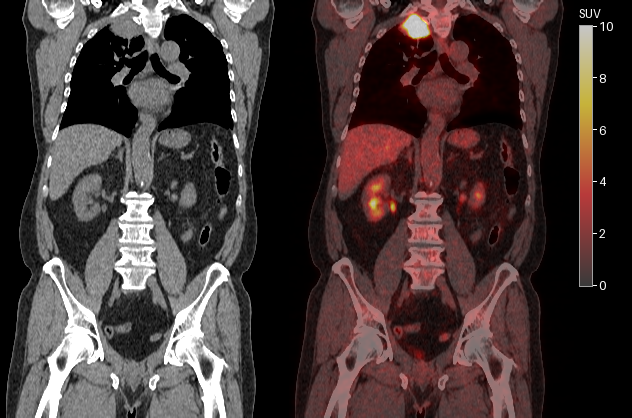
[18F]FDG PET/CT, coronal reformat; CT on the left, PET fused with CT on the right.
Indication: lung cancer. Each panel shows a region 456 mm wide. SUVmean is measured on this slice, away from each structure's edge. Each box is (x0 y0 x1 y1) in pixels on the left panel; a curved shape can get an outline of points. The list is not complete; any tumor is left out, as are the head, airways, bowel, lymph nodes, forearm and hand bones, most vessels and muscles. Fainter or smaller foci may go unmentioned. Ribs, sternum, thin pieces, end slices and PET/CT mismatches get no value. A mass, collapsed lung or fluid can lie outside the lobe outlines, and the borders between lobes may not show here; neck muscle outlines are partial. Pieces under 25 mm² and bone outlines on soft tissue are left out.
The plane lies in the middle of the trunk.
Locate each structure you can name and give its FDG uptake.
The left adrenal gland is at (158 152 164 160). Right adrenal gland at (115 148 123 162). Left kidney, (179 182 196 207), SUVmean 2.9. The right kidney is at (72 174 100 220), SUVmean 3.5. Liver, (49 126 121 200), SUVmean 2.6. Left lower lobe, (158 82 232 130), SUVmean 0.4. Right lower lobe, (60 79 135 136), SUVmean 0.6. The right middle lobe is at (78 75 113 87) and (71 79 76 80). Left upper lobe, (164 15 228 91), SUVmean 0.4. Right upper lobe, (71 28 142 78), SUVmean 0.5. Pancreas: (188 154 192 156). Stomach, (158 129 189 147), SUVmean 2.3. The left atrium is at (129 81 165 108), SUVmean 1.5. Aorta, (131 118 155 185) and (161 41 179 61), SUVmean 1.7. Left iliac vein (146 276 166 308): SUVmean 1.3. Right iliac vein at (108 279 118 305). Portal and splenic vein: (180 154 187 158). Pulmonary artery, (168 64 188 78) and (118 71 127 78), SUVmean 1.4. The left gluteus medius is at (218 281 236 348), SUVmean 1.0. The right gluteus medius is at (26 277 51 350), SUVmean 0.9. The left gluteus minimus is at (202 294 221 350), SUVmean 1.0. The right gluteus minimus is at (50 285 66 340), SUVmean 1.0. Left iliopsoas, (154 212 206 310), SUVmean 0.9. Right iliopsoas, (65 221 116 310), SUVmean 0.9. Left ilium and acetabulum, outline 213,262 222,264 228,275 226,280 223,280 211,292 203,307 199,319 199,329 202,332 202,336 200,338 185,338 177,346 173,347 180,360 179,365 164,363 164,354 174,327 176,315 181,309 189,306 203,290 207,278 207,270, SUVmean 1.2. Left inferior pubic (ischiopubic) ramus and ischium, (148 373 158 389), SUVmean 1.1. Right ilium and acetabulum, outline 52,257 57,257 63,266 63,275 67,288 82,306 91,311 94,317 100,346 102,347 102,359 91,361 90,358 97,350 96,345 91,344 84,336 68,335 68,332 65,331 68,325 67,307 56,281 43,269 44,264 50,261, SUVmean 1.3. Right inferior pubic (ischiopubic) ramus and ischium at (111 373 117 389). Left clavicle at (195 0 202 3). Right clavicle at (91 0 100 6). Left femur (175 336 225 417): SUVmean 0.8. The right femur is at (35 332 92 417), SUVmean 0.8. Left humerus, (223 0 253 12), SUVmean 0.5. The right humerus is at (41 0 73 18), SUVmean 0.5. The left scapula is at (224 7 241 21), SUVmean 1.0. The right scapula is at (56 13 73 27) and (80 0 88 5), SUVmean 1.1. Vertebrae (parts of 9 levels), (131 0 141 1) and (125 0 175 16) and (142 17 161 31) and (150 32 159 36) and (126 191 136 196) and (140 193 150 196) and (119 199 152 220) and (119 223 152 243) and (115 247 154 265) and (115 268 153 288), SUVmean 2.1. The right ribs are at (112 4 127 16) and (134 17 137 21) and (87 30 96 38) and (76 43 81 51) and (70 56 75 66) and (65 73 70 81) and (64 88 69 96) and (61 103 66 111) and (52 126 57 140) and (47 156 50 166). Left ribs at (174 0 186 10) and (163 15 167 20) and (204 24 213 31) and (221 39 226 48) and (226 54 231 63) and (228 71 233 80) and (229 90 234 100) and (231 111 236 121) and (233 135 238 147) and (239 165 241 175) and (237 195 241 203).
On PET there is increased uptake at (186 193 191 198), in or next to the left kidney (peak SUV 5.2 in this picture). Increased uptake in or close to the right kidney lies at (79 197 92 216), (81 182 92 192) and (101 201 105 211); highest among them: peak SUV 9.4 in this picture.
There is a focus of increased uptake in the chest, right of the midline, next to the right upper lobe and a right rib (peak above SUV 10, the top of the scale), at (110 13 141 38).